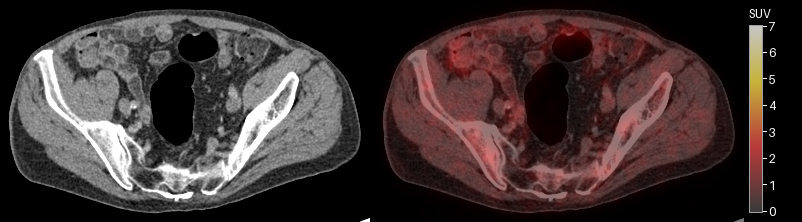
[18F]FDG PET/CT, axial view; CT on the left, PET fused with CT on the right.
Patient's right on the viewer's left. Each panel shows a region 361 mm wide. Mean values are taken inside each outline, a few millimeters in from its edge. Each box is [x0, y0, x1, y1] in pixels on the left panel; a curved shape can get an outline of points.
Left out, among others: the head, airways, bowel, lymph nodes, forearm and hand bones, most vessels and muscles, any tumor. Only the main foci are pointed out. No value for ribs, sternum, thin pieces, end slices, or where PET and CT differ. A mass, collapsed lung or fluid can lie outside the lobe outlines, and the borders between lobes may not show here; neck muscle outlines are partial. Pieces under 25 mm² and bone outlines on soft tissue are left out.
Pelvic level.
[{"structure": "left iliac artery", "location": "[228, 85, 237, 95]"}, {"structure": "right iliac artery", "location": "[130, 101, 138, 107]"}, {"structure": "left iliac vein", "location": "[227, 95, 240, 112]"}, {"structure": "right iliac vein", "location": "[119, 98, 131, 114]"}, {"structure": "left gluteus maximus", "location": "outline 324,139 328,139 328,144 320,154 273,167 238,191 224,194 228,185 262,159", "uptake": "SUVmean about 0.7"}, {"structure": "right gluteus maximus", "location": "outline 47,147 57,148 95,165 129,195 105,191 83,175 62,166 48,157", "uptake": "SUVmean about 0.8"}, {"structure": "left gluteus medius", "location": "outline 321,76 331,79 337,96 334,134 323,140 261,154 285,128 315,109", "uptake": "SUVmean about 0.8"}, {"structure": "right gluteus medius", "location": "outline 22,95 29,96 51,124 94,148 98,160 36,140 25,129 19,114", "uptake": "SUVmean about 0.8"}, {"structure": "left gluteus minimus", "location": "outline 309,73 317,75 317,83 308,111 281,131 270,134 270,130 292,111", "uptake": "SUVmean about 0.7"}, {"structure": "right gluteus minimus", "location": "outline 35,72 40,79 44,100 72,129 55,123 39,111 30,87 31,75", "uptake": "SUVmean about 0.8"}, {"structure": "left iliopsoas", "location": "[242, 50, 306, 106]", "uptake": "SUVmean about 0.8"}, {"structure": "right iliopsoas", "location": "[58, 67, 117, 118]", "uptake": "SUVmean about 0.8"}, {"structure": "left ilium", "location": "outline 292,72 298,81 289,111 258,142 240,169 227,178 228,155 238,143 245,118", "uptake": "SUVmean about 1.0"}, {"structure": "right ilium", "location": "outline 42,50 52,52 58,86 69,106 85,118 111,122 117,127 118,143 126,158 127,188 113,177 84,133 48,103 41,68 35,60", "uptake": "SUVmean about 1.3"}, {"structure": "sacrum", "location": "outline 119,130 141,148 141,164 150,172 165,164 186,168 190,173 207,172 223,162 226,180 214,194 205,194 201,191 204,179 195,178 187,184 191,197 177,200 157,191 145,191 127,175 128,155", "uptake": "SUVmean about 0.8"}]